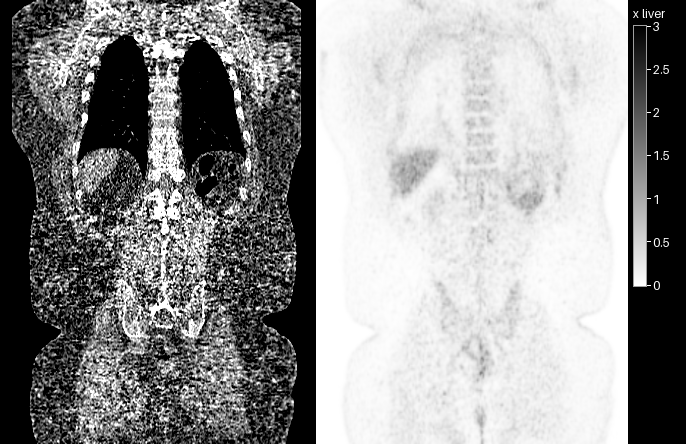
18F-FDG PET/CT, coronal view; CT on the left, PET in inverted gray scale on the right.
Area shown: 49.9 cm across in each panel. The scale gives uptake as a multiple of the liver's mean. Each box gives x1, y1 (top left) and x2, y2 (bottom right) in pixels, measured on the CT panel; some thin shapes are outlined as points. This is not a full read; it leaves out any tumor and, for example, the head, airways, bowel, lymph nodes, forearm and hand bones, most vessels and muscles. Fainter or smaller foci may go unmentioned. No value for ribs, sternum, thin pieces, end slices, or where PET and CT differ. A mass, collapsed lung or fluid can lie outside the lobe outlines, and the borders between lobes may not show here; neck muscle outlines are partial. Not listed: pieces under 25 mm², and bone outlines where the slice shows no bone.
The plane lies in the back part of the trunk.
Structures:
Right kidney: x1=117 y1=193 x2=121 y2=200 and x1=112 y1=202 x2=117 y2=207
Liver: x1=79 y1=151 x2=117 y2=194; mean uptake on this slice 0.9 times the whole liver's mean
Left lower lobe: x1=179 y1=41 x2=244 y2=170; mean uptake 0.2 times the liver's
Right lower lobe: x1=77 y1=56 x2=146 y2=173; mean uptake 0.2 times the liver's
Right upper lobe: x1=98 y1=37 x2=140 y2=71; mean uptake 0.3 times the liver's
Left deep back muscles: x1=167 y1=212 x2=210 y2=307 and x1=165 y1=9 x2=185 y2=36; mean uptake 0.2 times the liver's
Right deep back muscles: x1=121 y1=214 x2=159 y2=302 and x1=140 y1=9 x2=159 y2=39; mean uptake 0.2 times the liver's
Left gluteus maximus: x1=182 y1=297 x2=243 y2=437; mean uptake 0.2 times the liver's
Right gluteus maximus: x1=77 y1=305 x2=143 y2=443; mean uptake 0.2 times the liver's
Right gluteus medius: x1=110 y1=286 x2=121 y2=311
Left ilium: x1=187 y1=280 x2=204 y2=336; mean uptake 0.5 times the liver's
Right ilium: x1=118 y1=278 x2=139 y2=337; mean uptake 0.4 times the liver's
Sacrum: outline 165,296 170,307 175,308 186,321 189,321 189,332 192,337 183,333 179,322 174,320 171,312 164,307 155,312 155,317 169,318 171,327 155,326 155,322 151,321 138,336 138,322 143,317 143,312 149,314 150,308; mean uptake 0.3 times the liver's
Left scapula: x1=216 y1=0 x2=237 y2=21 and outline 245,37 248,41 252,58 260,67 262,73 262,87 260,88 258,88 256,84 254,63 250,58 249,48; mean uptake 0.5 times the liver's
Right scapula: x1=87 y1=0 x2=112 y2=18 and outline 88,23 89,27 82,32 78,40 78,49 68,64 65,81 61,85 59,78 60,66 68,61 77,38; mean uptake 0.4 times the liver's
Vertebrae (parts of 16 levels): x1=161 y1=13 x2=164 y2=20 and x1=160 y1=28 x2=164 y2=36 and x1=175 y1=34 x2=181 y2=43 and x1=143 y1=35 x2=150 y2=43 and x1=153 y1=40 x2=170 y2=49 and x1=151 y1=50 x2=159 y2=58 and x1=165 y1=50 x2=175 y2=58 and x1=155 y1=66 x2=171 y2=81 and x1=153 y1=84 x2=171 y2=97 and x1=152 y1=100 x2=172 y2=113 and x1=152 y1=116 x2=174 y2=129 and x1=152 y1=132 x2=175 y2=148 and x1=152 y1=149 x2=176 y2=166 and x1=153 y1=167 x2=178 y2=179 and outline 155,189 159,190 160,198 162,199 161,206 164,211 161,216 158,216 157,201 154,198 147,197 148,193 153,192 and x1=169 y1=189 x2=180 y2=203 and x1=166 y1=207 x2=173 y2=217 and x1=152 y1=207 x2=156 y2=219 and x1=174 y1=208 x2=180 y2=219 and x1=161 y1=217 x2=171 y2=233 and x1=160 y1=242 x2=165 y2=255 and x1=161 y1=264 x2=164 y2=277 and x1=161 y1=283 x2=165 y2=292; mean uptake 0.5 times the liver's
Right ribs: x1=135 y1=34 x2=142 y2=43 and x1=96 y1=38 x2=107 y2=49 and x1=143 y1=50 x2=148 y2=56 and x1=91 y1=56 x2=97 y2=65 and x1=149 y1=66 x2=152 y2=69 and x1=85 y1=72 x2=92 y2=83 and x1=150 y1=79 x2=153 y2=85 and x1=82 y1=92 x2=88 y2=102 and x1=82 y1=113 x2=86 y2=125 and x1=73 y1=141 x2=78 y2=153 and x1=73 y1=167 x2=76 y2=176 and x1=148 y1=173 x2=151 y2=178 and x1=76 y1=189 x2=80 y2=198 and x1=90 y1=215 x2=95 y2=220
Left ribs: x1=183 y1=34 x2=195 y2=40 and x1=207 y1=35 x2=220 y2=44 and x1=177 y1=50 x2=183 y2=56 and x1=221 y1=53 x2=229 y2=62 and x1=173 y1=64 x2=177 y2=69 and x1=229 y1=70 x2=235 y2=81 and x1=172 y1=78 x2=175 y2=87 and x1=234 y1=89 x2=240 y2=100 and x1=236 y1=107 x2=242 y2=119 and x1=243 y1=130 x2=249 y2=143 and x1=245 y1=158 x2=250 y2=170 and x1=240 y1=186 x2=244 y2=197 and x1=227 y1=208 x2=231 y2=214